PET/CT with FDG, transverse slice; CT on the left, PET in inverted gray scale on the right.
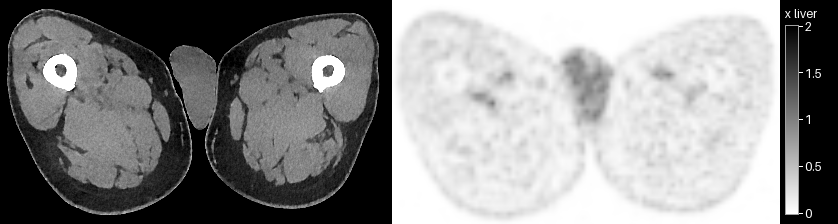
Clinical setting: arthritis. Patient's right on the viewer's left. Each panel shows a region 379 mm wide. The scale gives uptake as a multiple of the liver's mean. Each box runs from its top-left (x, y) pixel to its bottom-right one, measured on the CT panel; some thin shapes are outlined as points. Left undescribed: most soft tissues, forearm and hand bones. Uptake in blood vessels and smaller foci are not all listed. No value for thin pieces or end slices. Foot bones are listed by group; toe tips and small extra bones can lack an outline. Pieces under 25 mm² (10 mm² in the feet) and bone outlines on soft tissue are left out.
Thighs.
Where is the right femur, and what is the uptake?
At (43, 51) to (77, 89); mean uptake 0.1 times the liver's.
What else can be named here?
Left femur: (312, 53) to (344, 90); mean uptake 0.1 times the liver's